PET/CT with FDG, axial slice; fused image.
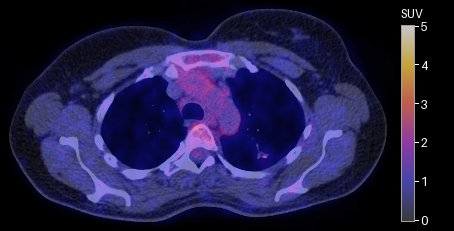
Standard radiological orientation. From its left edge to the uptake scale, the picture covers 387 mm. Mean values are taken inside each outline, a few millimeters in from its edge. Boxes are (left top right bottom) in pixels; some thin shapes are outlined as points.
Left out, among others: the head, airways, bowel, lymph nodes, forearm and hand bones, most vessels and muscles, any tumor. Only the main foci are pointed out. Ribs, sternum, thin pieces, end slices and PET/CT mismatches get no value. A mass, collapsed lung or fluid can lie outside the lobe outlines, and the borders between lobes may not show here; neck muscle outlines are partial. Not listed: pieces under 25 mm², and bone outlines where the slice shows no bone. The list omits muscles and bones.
The slice passes through the chest.
The left lower lobe is at (227 156 267 170). The left upper lobe is at (222 70 303 166), SUVmean about 0.7. Right upper lobe, (102 77 186 167), SUVmean about 0.6. Aorta (197 82 238 130): SUVmean about 1.4.